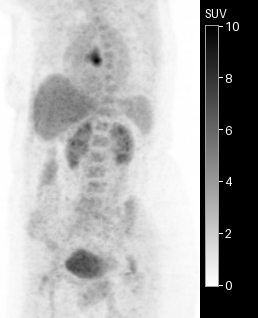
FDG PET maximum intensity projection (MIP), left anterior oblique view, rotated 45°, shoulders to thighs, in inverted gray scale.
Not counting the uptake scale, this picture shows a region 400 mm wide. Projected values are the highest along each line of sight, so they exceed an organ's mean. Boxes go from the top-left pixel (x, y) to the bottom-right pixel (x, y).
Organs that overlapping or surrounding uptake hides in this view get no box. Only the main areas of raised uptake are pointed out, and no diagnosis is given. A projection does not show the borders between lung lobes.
| Structure | Location | Uptake |
|---|---|---|
| liver | (29, 75) to (102, 146) | around SUV 4.2 as projected |
| spleen | (111, 92) to (154, 137) | around SUV 2.8 as projected |
| right kidney | (62, 119) to (95, 174) | SUV up to 6.8 here |
| left kidney | (106, 118) to (136, 167) | SUV up to 6.7 here |
| bladder | (64, 250) to (100, 278) | SUV up to 7.5 here |
There is a focus of increased uptake in the chest, right of the midline (peak above the display maximum of SUV 10), at (86, 49) to (103, 66).